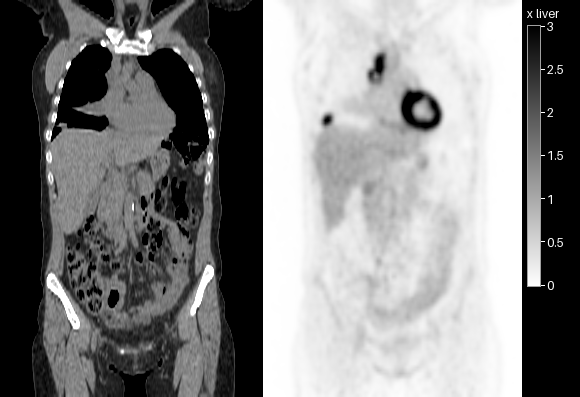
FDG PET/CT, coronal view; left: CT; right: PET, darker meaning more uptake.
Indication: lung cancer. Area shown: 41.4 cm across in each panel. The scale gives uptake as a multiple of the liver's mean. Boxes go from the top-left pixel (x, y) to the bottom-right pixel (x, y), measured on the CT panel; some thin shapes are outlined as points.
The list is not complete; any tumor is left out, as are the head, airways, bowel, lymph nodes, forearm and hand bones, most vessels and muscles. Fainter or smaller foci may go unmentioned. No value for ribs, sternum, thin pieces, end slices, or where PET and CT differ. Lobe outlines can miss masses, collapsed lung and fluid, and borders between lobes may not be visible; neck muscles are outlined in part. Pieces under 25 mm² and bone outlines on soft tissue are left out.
The plane lies in the front part of the trunk.
Gallbladder (83, 188) to (99, 215): mean uptake 0.4 times the liver's. The liver is at (52, 128) to (162, 233), mean uptake on this slice 1.0 times the whole liver's mean. Left lower lobe (175, 109) to (208, 146): mean uptake 0.2 times the liver's. Right lower lobe, (56, 109) to (107, 130) and (52, 128) to (60, 137), mean uptake 0.3 times the liver's. The right middle lobe is at outline (92, 91) (105, 91) (105, 93) (99, 99) (87, 99) (86, 102) (81, 102) (80, 105) (70, 105) (69, 108) (62, 108) (61, 112) (59, 112) (61, 97) (86, 97). Left upper lobe, (139, 50) to (202, 121), mean uptake 0.3 times the liver's. The right upper lobe is at (62, 47) to (109, 96), mean uptake 0.3 times the liver's. Pancreas (105, 175) to (126, 212) and (137, 172) to (153, 193): mean uptake 0.9 times the liver's. The stomach is at (150, 141) to (169, 183), mean uptake 0.8 times the liver's. Myocardium, (138, 97) to (176, 133), peak above 3 times the liver's mean, the top of the scale. Right atrium, (102, 84) to (127, 127), mean uptake 0.8 times the liver's. The left ventricle is at (147, 103) to (172, 130), mean uptake 1.7 times the liver's. Right ventricle, outline (138, 81) (153, 84) (157, 94) (157, 96) (143, 96) (137, 103) (139, 124) (146, 128) (148, 133) (131, 133) (130, 130) (123, 130) (121, 127) (127, 118) (127, 100) (129, 97) (140, 96), mean uptake 1.4 times the liver's. Aorta (124, 191) to (133, 230) and (122, 63) to (134, 90): mean uptake 0.9 times the liver's. Left common iliac artery at (131, 231) to (137, 246). Right external iliac or femoral artery at (91, 328) to (97, 349). Right iliac artery: (116, 234) to (126, 255). Inferior vena cava at (115, 225) to (122, 237). Portal and splenic vein at (105, 159) to (108, 168) and (112, 172) to (115, 174). The pulmonary artery is at (135, 72) to (153, 83). The left gluteus medius is at (204, 291) to (216, 324). Right gluteus medius, (44, 303) to (55, 337), mean uptake 0.3 times the liver's. Left gluteus minimus: (200, 291) to (210, 318). Right gluteus minimus, (53, 294) to (67, 330), mean uptake 0.3 times the liver's. Left iliopsoas, (177, 284) to (198, 340), mean uptake 0.3 times the liver's. Right iliopsoas (71, 300) to (91, 352): mean uptake 0.4 times the liver's. Left ilium: outline (206, 266) (210, 266) (213, 269) (213, 274) (205, 284) (202, 291) (202, 299) (192, 315) (191, 309). The right ilium is at outline (50, 272) (55, 275) (66, 299) (69, 300) (76, 316) (78, 327) (73, 327) (64, 303) (58, 294) (48, 287) (47, 278), mean uptake 0.5 times the liver's. Left clavicle at (139, 31) to (150, 43). Right clavicle (107, 31) to (122, 46): mean uptake 0.6 times the liver's. The sternum is at (116, 41) to (148, 55). Right ribs at (80, 47) to (84, 49) and (67, 63) to (69, 68) and (59, 78) to (63, 87) and (55, 97) to (59, 105) and (52, 113) to (55, 121) and (46, 131) to (51, 140) and (47, 153) to (50, 162) and (48, 172) to (52, 183). The left ribs are at (174, 47) to (178, 52) and (189, 66) to (192, 71) and (196, 78) to (200, 87) and (202, 94) to (205, 102) and (205, 109) to (209, 121) and (209, 128) to (213, 137) and (208, 153) to (211, 162) and (206, 172) to (210, 183).
There is a focus of increased uptake in the chest, right of the midline, next to the right upper lobe and the sternum (peak above 3 times the liver's mean, the top of the scale), at (105, 53) to (123, 80). A focus of increased uptake lies in the right lung field, in or next to the right lower lobe, at (59, 116) to (69, 124); peak above 3 times the liver's mean, the top of the scale.